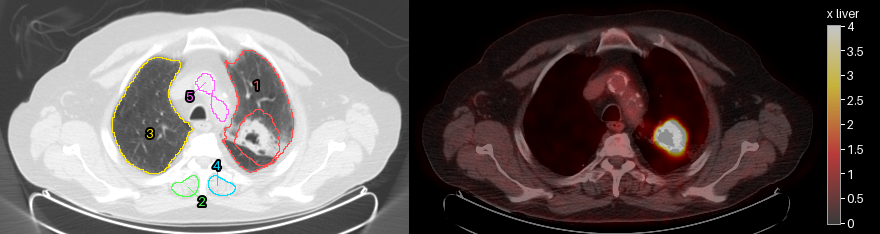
FDG PET/CT, axial view (lung window); CT on the left, PET fused with CT on the right.
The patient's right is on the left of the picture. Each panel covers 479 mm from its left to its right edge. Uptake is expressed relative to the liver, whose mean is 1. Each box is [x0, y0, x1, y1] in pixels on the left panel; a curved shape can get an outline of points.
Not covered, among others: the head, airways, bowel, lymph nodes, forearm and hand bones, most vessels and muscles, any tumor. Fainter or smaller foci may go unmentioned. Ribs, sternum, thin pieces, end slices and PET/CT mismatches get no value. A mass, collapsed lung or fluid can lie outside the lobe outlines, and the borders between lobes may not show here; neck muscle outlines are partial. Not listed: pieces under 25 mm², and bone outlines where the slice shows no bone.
Chest.
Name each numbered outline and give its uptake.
1: left upper lobe, mean uptake 0.3 times the liver's
2: right deep back muscles, mean uptake 0.3 times the liver's
3: right upper lobe, mean uptake 0.2 times the liver's
4: left deep back muscles, mean uptake 0.4 times the liver's
5: aorta, mean uptake 0.8 times the liver's
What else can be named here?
Left scapula: outline 331,141 343,143 344,148 334,150 323,167 302,184 301,191 311,197 309,200 302,201 287,194 272,193 277,187 289,187 301,182 315,171 325,160
Right scapula: outline 74,144 78,145 80,156 88,169 99,179 114,187 129,188 137,195 127,194 109,200 98,200 97,197 106,196 109,190 86,170 77,155 64,152 65,146
Sternum: [185, 29, 223, 50]
Vertebrae (parts of two levels): [189, 134, 219, 156] and [176, 160, 198, 181] and [209, 161, 220, 167] and outline 219,166 219,168 207,176 204,185 205,193 204,195 201,195 201,178 198,172 194,169 206,171 210,168 and [219, 172, 230, 180]; mean uptake 0.7 times the liver's
Right ribs: outline 151,50 155,51 134,71 120,93 121,86 131,68 and [102, 132, 116, 161] and outline 187,152 189,153 188,159 175,172 172,180 157,184 149,183 150,180 170,171 184,160
Left ribs: [253, 45, 285, 83] and [274, 153, 294, 175]
There is a focus of increased uptake in the left lung field, in or next to the left upper lobe (peak above 4 times the liver's mean, the top of the scale), at [240, 117, 275, 158].